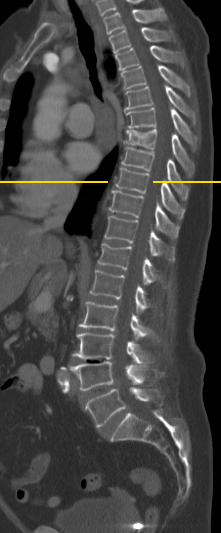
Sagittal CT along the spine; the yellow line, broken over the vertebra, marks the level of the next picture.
Level: T9.
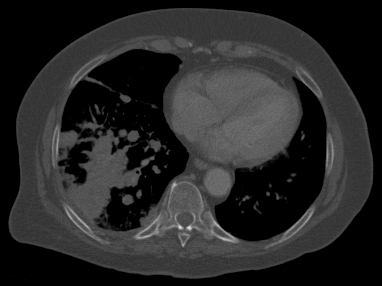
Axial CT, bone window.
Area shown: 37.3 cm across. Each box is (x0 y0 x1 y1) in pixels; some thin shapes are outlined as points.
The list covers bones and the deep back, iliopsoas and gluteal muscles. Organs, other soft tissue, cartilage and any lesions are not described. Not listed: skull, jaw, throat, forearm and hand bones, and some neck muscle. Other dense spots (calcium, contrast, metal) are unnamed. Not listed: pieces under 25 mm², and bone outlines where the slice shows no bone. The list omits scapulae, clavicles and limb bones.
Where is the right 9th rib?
Outline 162,210 166,212 167,216 156,232 145,238 137,238 135,236 147,227.
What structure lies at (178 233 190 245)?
Part of T8.
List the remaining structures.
Left 8th rib: outline 309,208 313,208 311,215 293,235 265,249 265,246 278,242 283,234 305,215
Left 9th rib: outline 207,211 213,220 237,241 228,241 215,236 203,218
Right 6th rib: (69 56 104 87)
T9 vertebra: (157 182 211 238)
Right deep back muscles: (137 234 177 253)
Right 8th rib: outline 65,206 68,206 90,228 95,236 105,240 108,244 100,242 83,232 69,218
Right 7th rib: (52 126 59 167)
Left 7th rib: (326 136 333 175)
Left deep back muscles: (188 236 231 255)
Left 6th rib: (297 68 321 98)